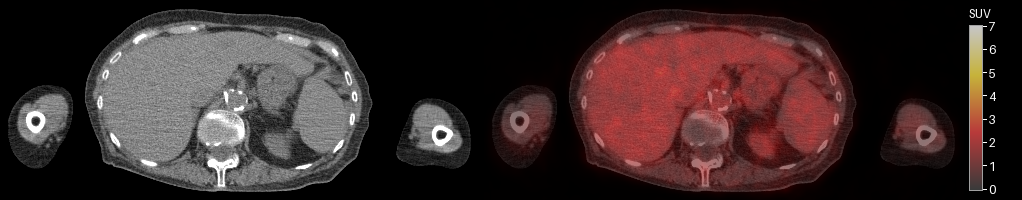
PET/CT with FDG, axial view; left: CT; right: fused PET/CT.
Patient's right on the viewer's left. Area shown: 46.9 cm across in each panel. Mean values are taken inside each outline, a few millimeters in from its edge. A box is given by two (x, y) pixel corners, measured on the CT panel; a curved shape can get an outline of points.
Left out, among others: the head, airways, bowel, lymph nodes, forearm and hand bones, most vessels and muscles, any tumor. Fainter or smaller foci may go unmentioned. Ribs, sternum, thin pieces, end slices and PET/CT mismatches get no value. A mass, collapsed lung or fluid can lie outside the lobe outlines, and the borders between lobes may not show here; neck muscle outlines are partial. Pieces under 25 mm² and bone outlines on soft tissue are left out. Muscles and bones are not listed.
Abdominal level.
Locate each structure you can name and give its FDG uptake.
Structures:
- Right adrenal gland: (194, 108)-(199, 118)
- Left kidney: (264, 134)-(288, 156); SUVmean about 1.7, similar to the liver
- Liver: (104, 32)-(310, 160); SUVmean about 1.9
- Spleen: (294, 76)-(345, 152); SUVmean about 1.7, similar to the liver
- Stomach: (257, 65)-(296, 109); SUVmean about 1.6, below the liver
- Aorta: (226, 90)-(247, 109); SUVmean about 1.7, similar to the liver
- Inferior vena cava: (192, 88)-(213, 106); SUVmean about 1.7, similar to the liver